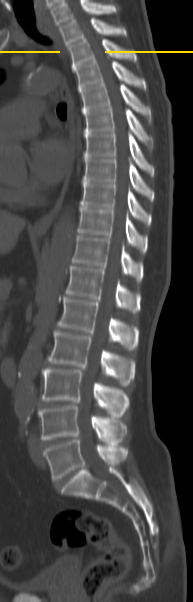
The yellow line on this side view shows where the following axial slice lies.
The slice is at T3.
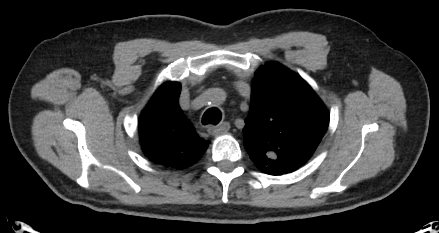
Axial CT, soft-tissue window.
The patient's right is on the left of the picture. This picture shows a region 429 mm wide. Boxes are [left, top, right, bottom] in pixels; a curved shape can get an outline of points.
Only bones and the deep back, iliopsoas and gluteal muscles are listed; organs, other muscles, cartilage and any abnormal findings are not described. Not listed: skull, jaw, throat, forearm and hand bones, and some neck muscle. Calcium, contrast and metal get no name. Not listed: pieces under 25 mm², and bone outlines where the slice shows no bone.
| Structure | Location |
|---|---|
| T3 vertebra | [212, 135, 240, 161] and outline 210,167 215,167 226,174 234,170 242,170 241,174 234,176 229,181 225,192 225,201 223,200 223,185 215,175 207,170 |
| part of T4 | [251, 181, 259, 187] |
| left 2nd rib | [299, 72, 317, 90] |
| left 3rd rib | [329, 110, 336, 134] |
| left 4th rib | outline 321,156 321,162 312,171 293,182 263,186 252,174 287,175 |
| right 1st rib | [153, 62, 177, 91] |
| right 2nd rib | [125, 117, 136, 137] |
| right 3rd rib | [130, 153, 154, 171] |
| sternum | [187, 50, 248, 74] |
| left scapula | outline 373,123 377,128 365,135 362,151 341,178 344,188 312,195 315,188 332,183 351,163 361,147 363,126 |
| right scapula | outline 67,118 84,126 87,147 93,155 101,163 122,171 138,186 137,190 114,170 95,164 87,168 87,186 78,182 81,161 77,137 65,127 63,123 |
| left deep back muscles | [230, 178, 261, 200] |
| right deep back muscles | [185, 175, 220, 199] |